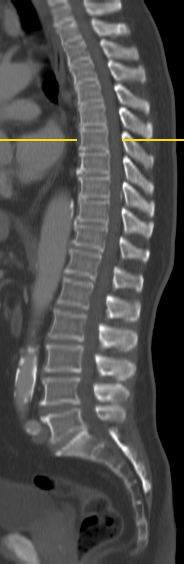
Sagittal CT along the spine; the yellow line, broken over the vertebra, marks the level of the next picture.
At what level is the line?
The line runs through the body of T7.
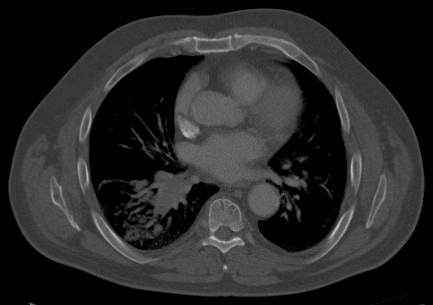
Transverse CT slice, bone window.
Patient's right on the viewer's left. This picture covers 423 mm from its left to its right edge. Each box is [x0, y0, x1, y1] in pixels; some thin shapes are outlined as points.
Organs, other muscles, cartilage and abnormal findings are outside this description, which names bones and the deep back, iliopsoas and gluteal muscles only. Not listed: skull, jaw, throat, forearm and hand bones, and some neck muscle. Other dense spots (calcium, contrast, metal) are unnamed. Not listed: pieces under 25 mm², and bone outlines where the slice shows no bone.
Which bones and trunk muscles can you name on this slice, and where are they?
Labeled structures:
- T7 vertebra: [196, 199, 243, 252]
- Left 4th rib: [295, 47, 319, 75]
- Left 5th rib: [335, 90, 349, 132]
- Left 6th rib: [350, 153, 360, 192]
- Left 7th rib: outline 352,207 351,218 339,240 322,257 307,263 323,251 338,222
- Left 8th rib: [246, 232, 252, 240]
- Right 4th rib: [104, 59, 137, 90]
- Right 5th rib: [79, 108, 91, 141]
- Right 6th rib: [78, 159, 88, 194]
- Right 7th rib: outline 93,213 100,216 133,253 155,260 139,263 121,254 101,234
- Sternum: [193, 35, 232, 52]
- Left scapula: outline 382,175 386,182 385,197 371,224 366,226
- Right scapula: outline 52,178 61,187 66,208 78,228 70,223 64,212 52,201 50,194
- Left deep back muscles: [229, 248, 271, 275]
- Right deep back muscles: [175, 248, 219, 275]